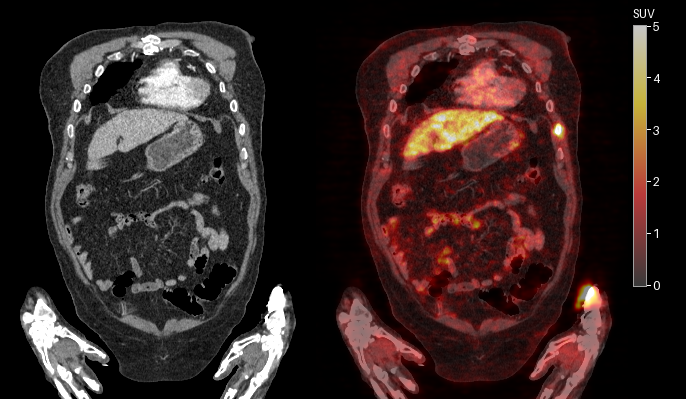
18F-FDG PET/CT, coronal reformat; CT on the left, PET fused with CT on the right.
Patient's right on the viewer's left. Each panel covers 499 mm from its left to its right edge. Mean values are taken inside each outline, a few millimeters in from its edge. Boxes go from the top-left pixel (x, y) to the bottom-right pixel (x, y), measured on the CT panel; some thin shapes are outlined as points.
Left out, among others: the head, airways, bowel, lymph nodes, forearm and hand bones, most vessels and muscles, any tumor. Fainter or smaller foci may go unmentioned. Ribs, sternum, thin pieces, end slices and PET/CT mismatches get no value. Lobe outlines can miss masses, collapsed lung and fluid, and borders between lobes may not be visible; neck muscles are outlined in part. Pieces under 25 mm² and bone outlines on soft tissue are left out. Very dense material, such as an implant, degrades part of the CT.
The plane lies in the front part of the trunk.
Liver, (86, 109) to (187, 168), SUVmean 3.4 outside the focus. Right middle lobe, (90, 71) to (130, 104), SUVmean 0.2. Right upper lobe: (100, 60) to (139, 77). Stomach, (144, 120) to (203, 170), SUVmean 0.8; within 1 cm of its outline or inside it: peak above SUV 5, the top of the scale. The myocardium is at (185, 76) to (211, 102), SUVmean 1.2. Right ventricle (139, 60) to (199, 110): SUVmean 1.7. Sternum at (142, 34) to (159, 53). The right ribs are at (94, 64) to (102, 75) and (83, 84) to (89, 92) and (74, 99) to (79, 110) and (68, 124) to (72, 136). Left ribs at (185, 49) to (198, 54) and (206, 63) to (215, 71) and (220, 81) to (224, 91) and (230, 99) to (236, 110) and (240, 124) to (243, 133) and (243, 148) to (246, 157).
There is a focus of increased uptake at the edge of a left rib (peak above SUV 5, the top of the scale), at (239, 126) to (245, 133). There is a focus of increased uptake in the liver (peak above SUV 5, the top of the scale), at (133, 137) to (138, 140).
There is increased uptake outside the named organs at (266, 286) to (276, 299) (peak above SUV 5, the top of the scale).